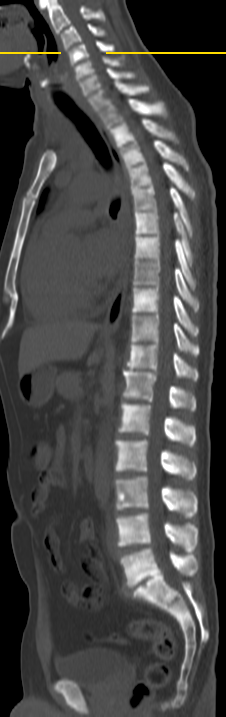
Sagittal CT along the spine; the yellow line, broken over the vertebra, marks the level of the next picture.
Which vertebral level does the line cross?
The line crosses the C4 vertebral body.
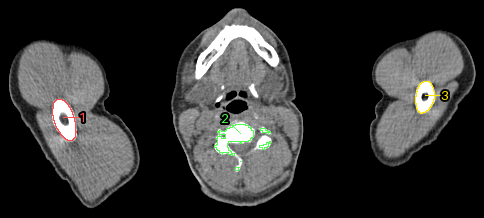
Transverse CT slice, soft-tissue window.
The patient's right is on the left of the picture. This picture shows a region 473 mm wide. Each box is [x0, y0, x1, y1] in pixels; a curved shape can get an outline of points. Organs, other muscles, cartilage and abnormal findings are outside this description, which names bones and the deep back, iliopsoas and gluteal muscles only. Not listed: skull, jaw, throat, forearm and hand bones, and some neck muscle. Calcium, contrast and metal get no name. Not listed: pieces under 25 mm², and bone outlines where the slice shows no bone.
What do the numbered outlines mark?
1: right humerus
2: C4 vertebra
3: left humerus
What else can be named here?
Part of C5: [259, 136, 270, 144]